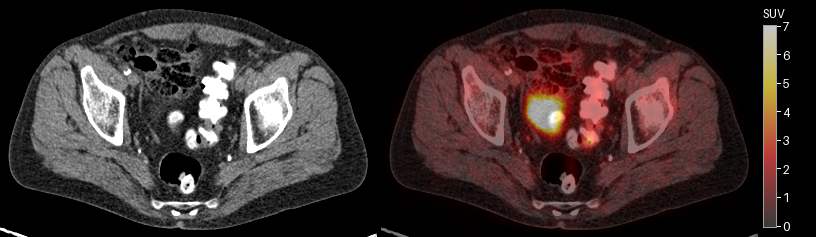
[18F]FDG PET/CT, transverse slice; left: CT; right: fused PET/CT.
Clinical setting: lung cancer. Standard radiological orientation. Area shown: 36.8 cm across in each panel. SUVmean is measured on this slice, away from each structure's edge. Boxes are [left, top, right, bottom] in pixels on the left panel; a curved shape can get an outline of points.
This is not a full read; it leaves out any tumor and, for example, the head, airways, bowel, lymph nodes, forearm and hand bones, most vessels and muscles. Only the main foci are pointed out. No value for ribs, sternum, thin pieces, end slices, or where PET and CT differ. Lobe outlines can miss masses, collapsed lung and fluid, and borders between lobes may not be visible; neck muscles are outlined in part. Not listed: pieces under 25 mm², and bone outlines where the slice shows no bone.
Pelvic level.
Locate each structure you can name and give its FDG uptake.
[{"structure": "left external iliac or femoral artery", "location": "[246, 68, 253, 74]"}, {"structure": "right external iliac artery", "location": "[121, 65, 130, 74]"}, {"structure": "left external iliac or femoral vein", "location": "[235, 74, 245, 90]"}, {"structure": "right external iliac vein", "location": "[127, 72, 139, 85]"}, {"structure": "left gluteus maximus", "location": "[223, 152, 331, 211]", "uptake": "SUVmean about 0.7"}, {"structure": "right gluteus maximus", "location": "outline 38,140 64,151 111,163 131,178 150,207 141,210 91,182 52,170 38,153", "uptake": "SUVmean about 0.6"}, {"structure": "left gluteus medius", "location": "[275, 85, 334, 154]", "uptake": "SUVmean about 0.7"}, {"structure": "right gluteus medius", "location": "[34, 75, 77, 148]", "uptake": "SUVmean about 0.7"}, {"structure": "left gluteus minimus", "location": "outline 303,81 310,83 307,114 290,139 272,147 294,113", "uptake": "SUVmean about 0.9"}, {"structure": "right gluteus minimus", "location": "outline 63,71 71,75 77,104 96,134 81,130 64,108 58,90", "uptake": "SUVmean about 0.8"}, {"structure": "left iliopsoas", "location": "[244, 56, 299, 88]", "uptake": "SUVmean about 1.1"}, {"structure": "right iliopsoas", "location": "[75, 51, 123, 90]", "uptake": "SUVmean about 1.1"}, {"structure": "left ilium and acetabulum", "location": "[244, 77, 291, 153]", "uptake": "SUVmean about 1.2"}, {"structure": "right ilium and acetabulum", "location": "[81, 66, 123, 145]", "uptake": "SUVmean about 1.1"}, {"structure": "sacrum", "location": "[152, 200, 200, 214] and [204, 198, 216, 207]"}]
There is also increased uptake at [145, 95, 181, 133] (peak over SUV 7, where the scale ends).